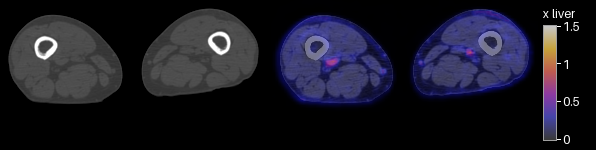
PET/CT with FDG, axial slice (bone window); left: CT; right: fused PET/CT.
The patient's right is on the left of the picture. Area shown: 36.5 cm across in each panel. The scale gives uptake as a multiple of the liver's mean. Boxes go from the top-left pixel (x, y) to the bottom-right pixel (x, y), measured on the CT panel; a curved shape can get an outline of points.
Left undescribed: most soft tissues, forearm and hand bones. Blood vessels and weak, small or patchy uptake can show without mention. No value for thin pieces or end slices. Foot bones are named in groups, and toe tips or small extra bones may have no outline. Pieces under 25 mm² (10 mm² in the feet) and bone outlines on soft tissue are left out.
The slice passes through the thighs.
Left femur, (207, 31) to (230, 55), mean uptake 0.1 times the liver's. The right femur is at (34, 35) to (57, 59), mean uptake 0.1 times the liver's.